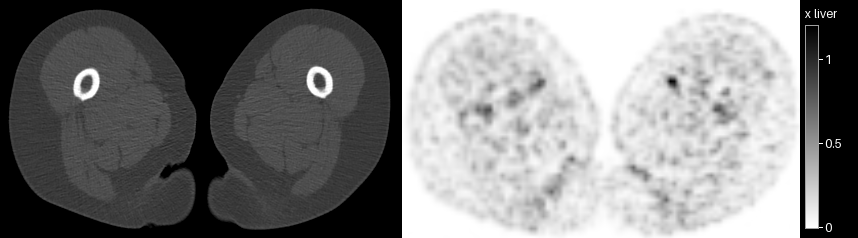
FDG PET/CT, axial slice (bone window); left: CT; right: PET, darker meaning more uptake.
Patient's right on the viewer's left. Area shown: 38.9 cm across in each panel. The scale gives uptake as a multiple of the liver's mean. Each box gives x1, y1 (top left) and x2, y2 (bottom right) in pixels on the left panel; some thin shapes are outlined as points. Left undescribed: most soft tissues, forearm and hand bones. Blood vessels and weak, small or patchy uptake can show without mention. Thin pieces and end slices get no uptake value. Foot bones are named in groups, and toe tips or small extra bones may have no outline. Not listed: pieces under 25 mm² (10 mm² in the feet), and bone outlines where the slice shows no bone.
Thighs.
On this slice:
Left gluteus maximus: x1=314 y1=150 x2=333 y2=179
Right gluteus maximus: x1=67 y1=130 x2=111 y2=196; mean uptake 0.2 times the liver's
Left femur: x1=306 y1=64 x2=333 y2=98; mean uptake 0.2 times the liver's
Right femur: x1=72 y1=66 x2=100 y2=101; mean uptake 0.2 times the liver's